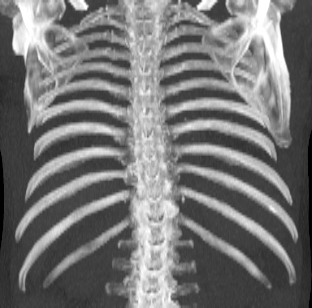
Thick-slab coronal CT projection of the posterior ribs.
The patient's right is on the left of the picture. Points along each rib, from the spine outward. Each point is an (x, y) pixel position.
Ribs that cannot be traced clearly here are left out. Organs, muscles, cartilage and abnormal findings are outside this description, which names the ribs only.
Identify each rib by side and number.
Right 1st rib: (115, 11) (95, 15)
Right 2nd rib: (116, 23) (95, 24) (75, 30)
Right 3rd rib: (117, 38) (96, 37)
Right 4th rib: (117, 55) (96, 53)
Right 5th rib: (117, 71) (97, 67) (77, 72)
Right 6th rib: (117, 89) (96, 84) (75, 87)
Right 7th rib: (117, 111) (96, 106) (75, 106)
Right 8th rib: (118, 134) (97, 128) (76, 129)
Right 9th rib: (120, 153) (100, 152) (79, 157)
Right 10th rib: (123, 174) (103, 176) (82, 181)
Right 11th rib: (125, 194) (105, 202) (84, 210)
Right 12th rib: (126, 222) (106, 235) (84, 250)
Left 1st rib: (173, 8) (194, 11)
Left 2nd rib: (174, 19) (194, 21) (215, 23)
Left 3rd rib: (175, 33) (195, 31)
Left 4th rib: (175, 51) (196, 47)
Left 5th rib: (176, 68) (197, 64) (216, 70)
Left 6th rib: (175, 88) (196, 82) (217, 84)
Left 7th rib: (176, 108) (196, 104) (217, 104)
Left 8th rib: (177, 130) (197, 124) (218, 126)
Left 9th rib: (178, 150) (199, 148) (220, 153)
Left 10th rib: (181, 167) (202, 172) (224, 178)
Left 11th rib: (183, 190) (204, 199) (226, 209)
Left 12th rib: (185, 220) (206, 235) (226, 247)